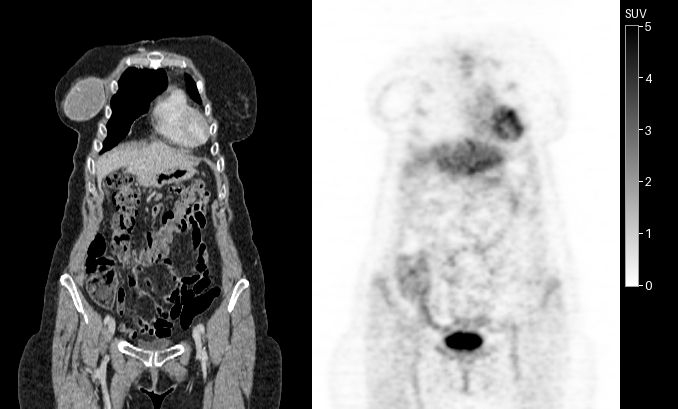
18F-FDG PET/CT, coronal reformat; left: CT; right: PET, darker meaning more uptake.
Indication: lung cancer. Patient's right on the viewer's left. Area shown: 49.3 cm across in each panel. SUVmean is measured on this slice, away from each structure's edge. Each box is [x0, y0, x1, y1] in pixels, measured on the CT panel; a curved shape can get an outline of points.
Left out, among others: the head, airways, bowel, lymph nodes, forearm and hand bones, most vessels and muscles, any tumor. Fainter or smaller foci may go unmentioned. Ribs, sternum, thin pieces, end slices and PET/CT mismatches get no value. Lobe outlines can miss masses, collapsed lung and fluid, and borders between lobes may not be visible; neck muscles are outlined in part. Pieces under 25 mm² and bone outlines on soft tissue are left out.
The plane lies in the front part of the trunk.
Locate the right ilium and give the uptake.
Outline 63,274 69,274 73,281 83,312 76,309 70,291 62,284 60,278 and [84, 315, 86, 322]; SUVmean 1.5.
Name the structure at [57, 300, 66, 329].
Right gluteus medius.
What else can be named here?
Right external iliac or femoral vein: [107, 319, 114, 335]
Urinary bladder: [137, 340, 168, 352]; peak above SUV 5, the top of the scale
Left pubic bone: [154, 345, 183, 367]; SUVmean 1.6
Left iliopsoas: [206, 291, 231, 363]; SUVmean 0.7
Left ilium: outline 241,278 247,281 247,286 240,291 229,312 229,304 233,289; SUVmean 1.5
Right ribs: [112, 83, 116, 91] and [106, 107, 111, 117] and [100, 126, 106, 134] and [95, 141, 101, 149] and [88, 158, 94, 172]
Right ventricle: [152, 90, 193, 145]; SUVmean 1.6, below the liver
Left gluteus medius: [243, 304, 246, 318]
Stomach: [136, 165, 195, 187]; SUVmean 1.6, below the liver
Left ventricle: [190, 118, 204, 140]; SUVmean 2.6, similar to the liver
Right external iliac artery: [103, 315, 109, 324]
Left external iliac or femoral vein: [192, 326, 201, 355]
Right upper lobe: [112, 69, 166, 100]; SUVmean 0.5, well below the liver
Right iliopsoas: [82, 298, 104, 367]; SUVmean 0.9
Liver: [96, 143, 195, 183]; SUVmean 2.7
Sternum: [148, 51, 162, 68]
Right pubic bone: [119, 341, 151, 365]; SUVmean 1.8
Left gluteus minimus: [234, 298, 242, 312]; SUVmean 0.8
Left ribs: [196, 83, 201, 91] and [205, 105, 209, 115] and [210, 124, 214, 132] and [211, 143, 217, 153] and [217, 158, 222, 170] and [220, 186, 224, 196]
Left external iliac or femoral artery: [198, 323, 204, 333]
Left upper lobe: [186, 75, 199, 102]
Left femoral artery: [202, 347, 206, 357]
Right gluteus minimus: [65, 289, 75, 327]
Myocardium: [182, 109, 209, 143]; SUVmean 3.6, above the liver
Right middle lobe: [103, 98, 152, 149]; SUVmean 0.3, well below the liver
On PET there is increased uptake at [133, 332, 169, 350], in or next to the urinary bladder (peak above SUV 5, the top of the scale).